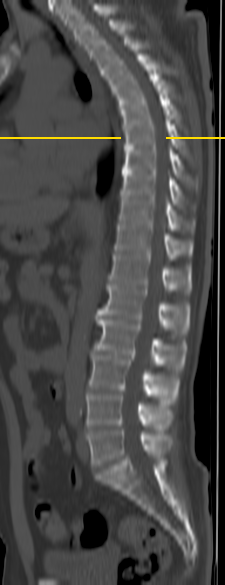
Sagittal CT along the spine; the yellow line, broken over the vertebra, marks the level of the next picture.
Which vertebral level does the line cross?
The line runs through the body of T7.
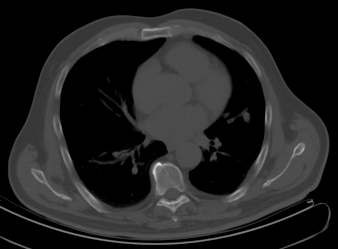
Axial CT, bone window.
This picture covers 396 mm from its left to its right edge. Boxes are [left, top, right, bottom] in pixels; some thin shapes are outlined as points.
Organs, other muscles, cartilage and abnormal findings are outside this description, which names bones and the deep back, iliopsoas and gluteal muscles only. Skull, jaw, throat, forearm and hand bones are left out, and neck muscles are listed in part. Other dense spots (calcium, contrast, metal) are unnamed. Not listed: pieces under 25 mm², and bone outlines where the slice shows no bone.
The T7 vertebra is at [153, 163, 184, 194] and [157, 197, 188, 211]. The left rib 3 is at [218, 38, 229, 46]. Left rib 4: [245, 53, 260, 76]. Left rib 5 at [265, 105, 271, 126]. Left rib 6 at [255, 145, 267, 174]. Left rib 7: [223, 187, 246, 201]. The right rib 4 is at [55, 67, 67, 96]. Right rib 5: [53, 116, 61, 137]. Right rib 6 at [61, 148, 72, 170]. Right rib 7 at outline 78,184 81,185 105,211 99,211 93,207 78,190 76,186. The sternum is at [141, 26, 172, 39]. The left scapula is at outline 299,143 304,144 303,151 291,159 287,167 279,176 269,184 264,185 269,179 278,175 285,168 294,148. The right scapula is at outline 32,169 41,171 48,184 56,192 70,198 66,199 54,193 47,185 39,181 32,174. Left paraspinal muscles at [178, 204, 210, 218]. Right paraspinal muscles: [139, 208, 169, 223].